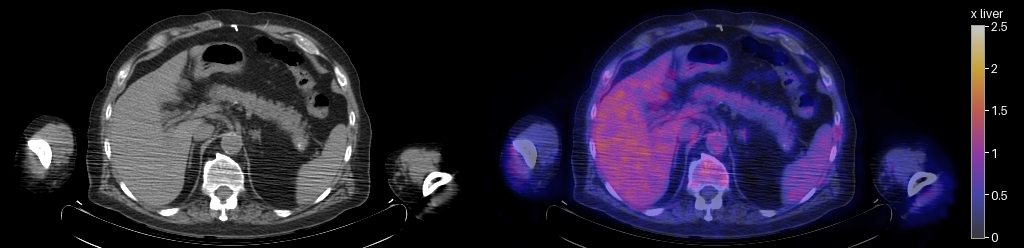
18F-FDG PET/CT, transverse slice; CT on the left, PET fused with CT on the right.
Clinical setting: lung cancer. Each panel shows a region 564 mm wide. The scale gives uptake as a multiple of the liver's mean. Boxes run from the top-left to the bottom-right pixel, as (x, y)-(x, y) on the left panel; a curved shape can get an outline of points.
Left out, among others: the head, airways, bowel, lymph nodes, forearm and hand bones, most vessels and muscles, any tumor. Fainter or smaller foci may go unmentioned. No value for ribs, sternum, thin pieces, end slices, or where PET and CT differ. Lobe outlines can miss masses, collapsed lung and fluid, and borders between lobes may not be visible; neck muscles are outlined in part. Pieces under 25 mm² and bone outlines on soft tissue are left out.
The slice passes through the abdomen.
| Structure | Location | Uptake |
|---|---|---|
| left adrenal gland | (249, 130)-(260, 140) | - |
| right adrenal gland | (188, 143)-(194, 163) | - |
| liver | (110, 45)-(207, 206) and (193, 72)-(208, 77) | here 1.1 times the whole liver's mean |
| pancreas | outline (219, 85) (242, 93) (255, 94) (256, 98) (262, 98) (266, 102) (271, 100) (274, 104) (281, 103) (284, 108) (295, 110) (300, 114) (300, 124) (304, 123) (306, 143) (302, 145) (293, 142) (291, 135) (277, 122) (250, 111) (236, 99) (214, 101) (210, 91) | mean uptake 0.7 times the liver's |
| spleen | (296, 125)-(346, 203) | mean uptake 0.8 times the liver's |
| stomach | (193, 43)-(245, 75) | mean uptake 0.4 times the liver's |
| aorta | (220, 131)-(241, 152) | mean uptake 0.9 times the liver's |
| inferior vena cava | (192, 123)-(213, 140) | mean uptake 0.8 times the liver's |
| portal and splenic vein | (184, 105)-(217, 117) and (298, 144)-(303, 149) | - |
| left deep back muscles | (230, 205)-(270, 223) | mean uptake 0.3 times the liver's |
| right deep back muscles | (178, 204)-(216, 222) | mean uptake 0.4 times the liver's |
| left humerus | (423, 172)-(450, 194) | mean uptake 0.2 times the liver's |
| right humerus | (29, 139)-(51, 166) | mean uptake 0.2 times the liver's |
| vertebrae (parts of two levels) | (203, 154)-(243, 208) and (213, 200)-(234, 220) | mean uptake 1.0 times the liver's |
| right ribs | (118, 72)-(124, 82) and (106, 104)-(110, 118) and (104, 140)-(109, 157) and (120, 182)-(135, 199) and (158, 208)-(178, 215) | - |
| left ribs | (340, 80)-(345, 87) and (350, 112)-(354, 124) and (345, 146)-(350, 161) and (316, 188)-(330, 202) and (275, 210)-(290, 216) | - |